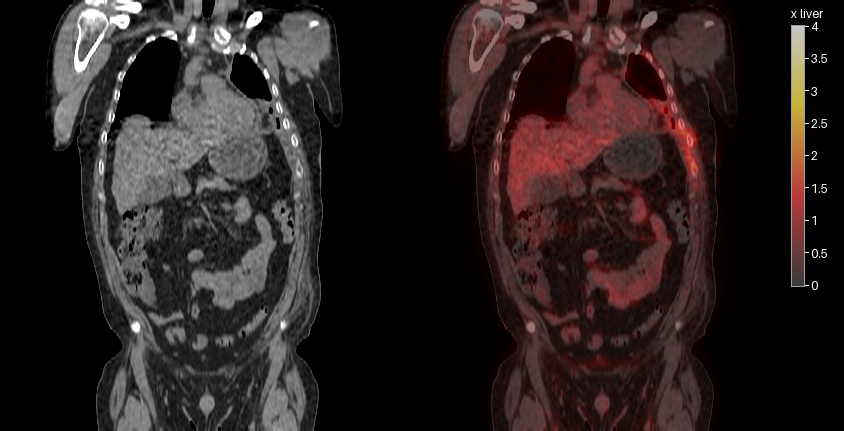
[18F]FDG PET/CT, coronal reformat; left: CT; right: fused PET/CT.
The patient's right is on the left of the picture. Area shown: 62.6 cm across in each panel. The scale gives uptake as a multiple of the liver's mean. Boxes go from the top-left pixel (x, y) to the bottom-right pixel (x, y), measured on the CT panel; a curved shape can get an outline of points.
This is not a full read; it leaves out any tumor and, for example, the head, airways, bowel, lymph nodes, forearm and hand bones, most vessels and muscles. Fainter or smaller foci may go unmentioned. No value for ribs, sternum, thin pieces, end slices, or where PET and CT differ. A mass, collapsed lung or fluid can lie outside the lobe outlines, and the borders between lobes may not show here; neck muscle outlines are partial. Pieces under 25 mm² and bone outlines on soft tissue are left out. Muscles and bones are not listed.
The plane lies in the middle of the trunk.
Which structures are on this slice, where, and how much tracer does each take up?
| Structure | Location | Uptake |
|---|---|---|
| gallbladder | (139, 175) to (171, 205) | about 0.3 x liver |
| liver | (111, 116) to (227, 214) | here 0.9 times the whole liver's mean |
| middle lobe of the right lung | (115, 87) to (172, 121) and (111, 125) to (116, 127) | about 0.3 x liver |
| upper lobe of the left lung | (231, 53) to (271, 99) | about 0.3 x liver |
| upper lobe of the right lung | (123, 37) to (179, 86) | about 0.2 x liver |
| pancreas | (195, 172) to (235, 193) | about 0.3 x liver |
| stomach with its contents | (208, 134) to (268, 180) and (175, 175) to (186, 190) | about 0.2 x liver |
| left lobe of the thyroid | (213, 0) to (224, 15) | about 0.4 x liver |
| right lobe of the thyroid | (193, 0) to (201, 18) | - |
| heart muscle | (214, 94) to (255, 133) | about 0.6 x liver |
| right atrium | (170, 91) to (191, 124) | about 0.6 x liver |
| left ventricle | (224, 100) to (251, 127) | about 0.7 x liver |
| right ventricle | (186, 84) to (227, 133) | about 0.7 x liver |
| aorta | (183, 56) to (203, 83) | - |
| pulmonary artery | (201, 75) to (221, 83) | - |